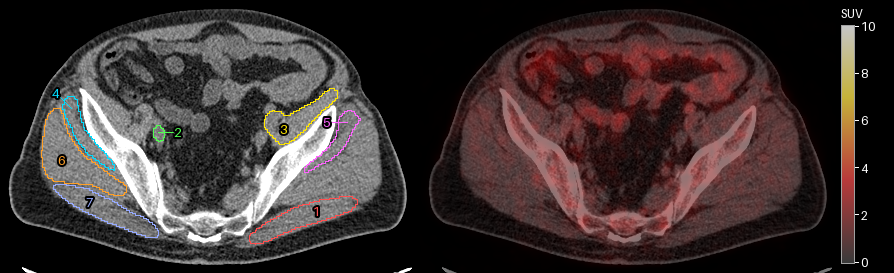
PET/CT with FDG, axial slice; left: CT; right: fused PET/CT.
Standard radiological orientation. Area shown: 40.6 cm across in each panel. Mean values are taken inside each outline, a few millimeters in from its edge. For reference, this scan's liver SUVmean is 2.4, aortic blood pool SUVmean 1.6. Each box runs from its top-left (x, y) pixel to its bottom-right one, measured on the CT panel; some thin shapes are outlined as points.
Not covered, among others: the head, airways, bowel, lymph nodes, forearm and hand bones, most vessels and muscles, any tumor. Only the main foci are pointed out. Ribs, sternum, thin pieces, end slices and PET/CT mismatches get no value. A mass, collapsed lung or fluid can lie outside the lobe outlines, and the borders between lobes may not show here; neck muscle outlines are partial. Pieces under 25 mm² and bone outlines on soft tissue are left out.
The slice passes through the pelvis.
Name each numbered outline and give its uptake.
1: left gluteus maximus, mean SUV 0.7
2: right iliac vein
3: left iliopsoas muscle, mean SUV 1.1
4: right gluteus minimus, mean SUV 1.0
5: left gluteus minimus, mean SUV 1.0
6: right gluteus medius, mean SUV 0.9
7: right gluteus maximus, mean SUV 0.7
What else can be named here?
Left iliac artery: (264, 104) to (274, 112)
Right external iliac artery: (153, 118) to (160, 124)
Left external iliac vein: (255, 130) to (266, 146)
Left gluteus medius: (289, 119) to (377, 200); mean SUV 0.9
Right iliopsoas muscle: outline (85, 81) (94, 82) (105, 95) (127, 110) (138, 107) (151, 110) (151, 124) (140, 140) (130, 140) (121, 134) (88, 94); mean SUV 1.0
Left iliac bone: outline (332, 105) (335, 107) (334, 129) (325, 149) (298, 171) (268, 211) (256, 220) (253, 215) (261, 189) (261, 176) (276, 151) (303, 135); mean SUV 1.5
Right iliac bone: outline (81, 88) (94, 99) (114, 129) (138, 145) (151, 164) (160, 199) (155, 201) (151, 211) (142, 209) (118, 165) (88, 132); mean SUV 1.6
Sacrum: outline (155, 168) (161, 187) (161, 201) (172, 215) (183, 218) (193, 213) (214, 212) (222, 218) (234, 218) (246, 210) (251, 202) (254, 220) (241, 235) (224, 231) (221, 226) (220, 238) (215, 241) (193, 240) (189, 237) (189, 224) (184, 224) (183, 229) (177, 231) (165, 231) (156, 217) (156, 208) (161, 196); mean SUV 1.7